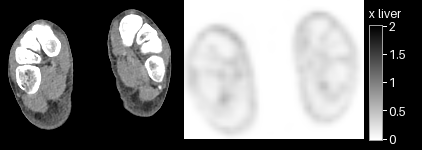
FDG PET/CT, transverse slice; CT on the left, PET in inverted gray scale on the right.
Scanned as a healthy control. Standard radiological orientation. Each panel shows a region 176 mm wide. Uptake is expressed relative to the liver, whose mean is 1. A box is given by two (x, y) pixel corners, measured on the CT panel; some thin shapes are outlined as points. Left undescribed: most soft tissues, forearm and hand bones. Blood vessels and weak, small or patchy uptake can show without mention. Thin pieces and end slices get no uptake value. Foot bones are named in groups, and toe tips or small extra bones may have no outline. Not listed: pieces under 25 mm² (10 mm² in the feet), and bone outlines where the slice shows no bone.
The slice passes through the ankles or feet.
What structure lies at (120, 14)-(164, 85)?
Left tarsal and metatarsal bones, mean uptake 0.2 times the liver's.
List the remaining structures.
Right tarsal bones: (16, 24)-(60, 93); mean uptake 0.2 times the liver's